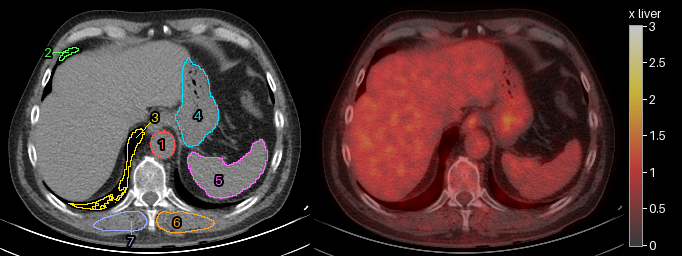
[18F]FDG PET/CT, axial slice; CT on the left, PET fused with CT on the right.
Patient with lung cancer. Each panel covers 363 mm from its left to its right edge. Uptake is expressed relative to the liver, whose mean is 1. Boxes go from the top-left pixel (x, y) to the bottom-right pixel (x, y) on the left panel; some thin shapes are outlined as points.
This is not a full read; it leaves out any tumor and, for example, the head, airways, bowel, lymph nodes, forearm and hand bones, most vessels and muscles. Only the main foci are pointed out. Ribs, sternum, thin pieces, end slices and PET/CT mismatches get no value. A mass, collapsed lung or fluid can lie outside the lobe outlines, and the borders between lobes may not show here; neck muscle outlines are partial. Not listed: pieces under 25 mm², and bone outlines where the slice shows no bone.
Level of the lung bases and upper abdomen.
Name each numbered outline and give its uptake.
1: aorta, mean uptake 0.9 times the liver's
2: right middle lobe
3: right lower lobe
4: stomach, mean uptake 1.0 times the liver's
5: spleen, mean uptake 0.8 times the liver's
6: left deep back muscles, mean uptake 0.4 times the liver's
7: right deep back muscles, mean uptake 0.5 times the liver's
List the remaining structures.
Liver: (35, 41) to (187, 200); mean uptake on this slice 1.0 times the whole liver's mean
Left lower lobe: (175, 174) to (191, 202)
Inferior vena cava: (127, 110) to (146, 125)
Vertebrae (parts of two levels): (133, 160) to (174, 210) and (147, 210) to (156, 228); mean uptake 0.8 times the liver's
Right ribs: (42, 69) to (50, 86) and (31, 106) to (38, 123) and (28, 146) to (35, 165) and (113, 190) to (134, 211) and (47, 193) to (73, 214)
Left ribs: (267, 73) to (275, 91) and (275, 111) to (282, 127) and (272, 151) to (281, 168) and (166, 189) to (191, 210) and (226, 197) to (256, 216)